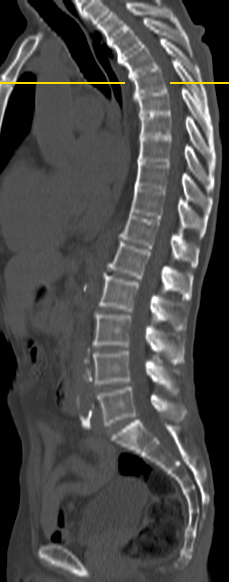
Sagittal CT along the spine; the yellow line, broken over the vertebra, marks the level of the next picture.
The line crosses the T6 vertebral body.
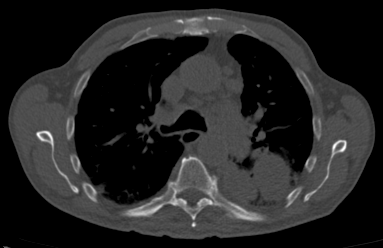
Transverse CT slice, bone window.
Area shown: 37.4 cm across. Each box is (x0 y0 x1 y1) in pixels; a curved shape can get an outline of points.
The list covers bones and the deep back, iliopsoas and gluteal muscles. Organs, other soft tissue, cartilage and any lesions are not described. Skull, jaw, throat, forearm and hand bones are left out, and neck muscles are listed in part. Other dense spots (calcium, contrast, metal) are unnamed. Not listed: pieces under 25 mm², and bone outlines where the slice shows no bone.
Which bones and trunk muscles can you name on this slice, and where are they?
Labeled structures:
T6 vertebra: (175 157 212 192) and (173 200 212 218)
Part of T7: (197 198 206 204) and (177 198 185 203)
Left 2nd rib: (239 26 258 37)
Left 3rd rib: (296 70 313 94)
Left 4th rib: (313 117 321 139)
Left 5th rib: (305 157 315 171)
Left 6th rib: (285 187 301 206)
Left 7th rib: (229 204 261 220) and (213 193 221 199)
Right 2nd rib: (120 29 148 48)
Right 3rd rib: (74 72 88 96)
Right 4th rib: (66 117 73 139)
Right 5th rib: (71 155 79 173)
Right 6th rib: (83 183 96 202)
Right 7th rib: outline 168,188 173,191 174,196 163,201 154,212 139,216 125,214 126,210 141,207 163,195
Sternum: (176 17 214 35)
Left scapula: outline 339,139 346,141 345,149 333,156 327,178 307,200 304,200 304,196 315,189 324,178 332,145
Right scapula: outline 40,130 48,130 52,134 54,159 60,170 78,188 78,192 70,187 57,170 51,156 51,146 36,135
Left deep back muscles: (199 210 230 228)
Right deep back muscles: (156 210 187 226)